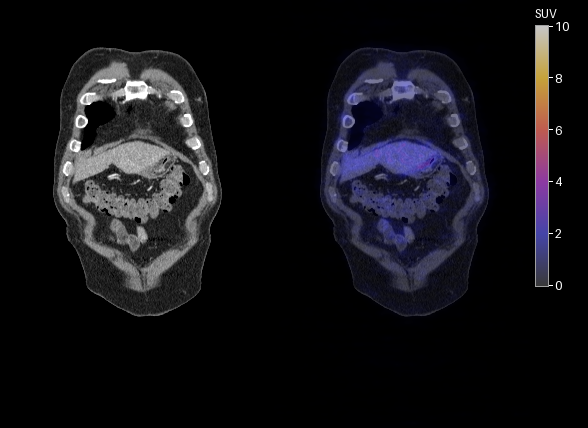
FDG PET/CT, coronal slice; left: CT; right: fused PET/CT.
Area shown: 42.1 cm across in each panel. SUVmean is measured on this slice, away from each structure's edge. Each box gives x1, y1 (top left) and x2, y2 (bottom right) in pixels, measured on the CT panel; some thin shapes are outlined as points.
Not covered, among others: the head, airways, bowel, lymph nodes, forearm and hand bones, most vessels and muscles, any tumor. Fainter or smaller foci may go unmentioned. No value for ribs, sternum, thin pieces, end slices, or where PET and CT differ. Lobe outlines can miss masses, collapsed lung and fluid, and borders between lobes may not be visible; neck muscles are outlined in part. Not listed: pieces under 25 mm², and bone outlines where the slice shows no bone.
The plane lies in the front part of the trunk.
Liver x1=74 y1=141 x2=168 y2=180: mean SUV 1.9. The middle lobe of the right lung is at x1=82 y1=102 x2=111 y2=147. Stomach with its contents, x1=140 y1=156 x2=173 y2=177, mean SUV 1.6, below the liver. The sternum is at x1=124 y1=81 x2=147 y2=99. Right ribs at x1=80 y1=92 x2=94 y2=104 and x1=76 y1=116 x2=87 y2=126 and x1=70 y1=140 x2=77 y2=150 and x1=63 y1=161 x2=69 y2=171. The left ribs are at x1=175 y1=90 x2=184 y2=103 and x1=181 y1=114 x2=193 y2=126 and x1=193 y1=139 x2=200 y2=148.